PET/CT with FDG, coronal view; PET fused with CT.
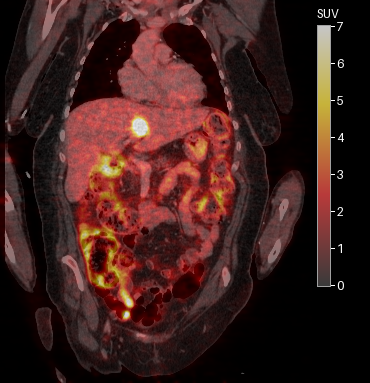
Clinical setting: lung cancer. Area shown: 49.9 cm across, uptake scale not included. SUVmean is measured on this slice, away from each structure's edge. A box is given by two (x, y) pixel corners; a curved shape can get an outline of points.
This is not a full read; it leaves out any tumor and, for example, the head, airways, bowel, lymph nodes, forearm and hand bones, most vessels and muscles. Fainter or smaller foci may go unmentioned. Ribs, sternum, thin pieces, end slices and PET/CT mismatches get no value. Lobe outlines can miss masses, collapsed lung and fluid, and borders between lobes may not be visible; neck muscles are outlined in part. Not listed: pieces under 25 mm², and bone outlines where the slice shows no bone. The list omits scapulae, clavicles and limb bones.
The plane lies in the middle of the trunk.
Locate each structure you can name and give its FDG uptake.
[{"structure": "gallbladder", "location": "(94, 156)-(114, 170)", "uptake": "no mean, as the focus overlaps it"}, {"structure": "liver", "location": "(65, 98)-(207, 201)", "uptake": "SUVmean 1.9 outside the focus"}, {"structure": "left lower lobe", "location": "(218, 108)-(227, 113)"}, {"structure": "right middle lobe", "location": "(70, 59)-(123, 108)", "uptake": "SUVmean 0.4"}, {"structure": "left upper lobe", "location": "outline (171, 24) (194, 26) (201, 33) (217, 70) (218, 82) (223, 91) (223, 99) (227, 109) (202, 103) (202, 100) (205, 100) (208, 96) (208, 86) (202, 80) (204, 76) (197, 71) (195, 65) (190, 61) (186, 61) (167, 43) (163, 32)", "uptake": "SUVmean 0.5"}, {"structure": "right upper lobe", "location": "(83, 19)-(138, 64)", "uptake": "SUVmean 0.4"}, {"structure": "pancreas", "location": "(148, 156)-(168, 168) and (129, 166)-(140, 183)", "uptake": "SUVmean 1.8"}, {"structure": "stomach", "location": "(183, 132)-(206, 161)", "uptake": "SUVmean 2.9; in or next to it: peak SUV 4.5 in this picture"}, {"structure": "myocardium", "location": "outline (168, 61) (187, 62) (201, 76) (203, 97) (194, 105) (178, 107) (165, 105) (158, 100) (153, 78) (162, 81) (168, 96) (176, 102) (190, 102) (199, 91) (195, 77) (187, 68) (178, 66) (164, 75) (160, 68) (162, 64)", "uptake": "SUVmean 1.4"}, {"structure": "right atrium", "location": "(116, 59)-(144, 100)", "uptake": "SUVmean 1.2"}, {"structure": "left ventricle", "location": "(154, 67)-(198, 101)", "uptake": "SUVmean 1.5"}, {"structure": "right ventricle", "location": "(143, 77)-(158, 103)", "uptake": "SUVmean 1.4"}, {"structure": "aorta", "location": "(132, 29)-(156, 73)", "uptake": "SUVmean 1.5"}, {"structure": "right iliac or femoral artery", "location": "(104, 321)-(109, 331)"}, {"structure": "portal and splenic vein", "location": "(132, 158)-(150, 173) and (122, 138)-(131, 144)", "uptake": "SUVmean 2.5"}, {"structure": "main pulmonary artery", "location": "(154, 44)-(170, 61)", "uptake": "SUVmean 1.5"}, {"structure": "right gluteus minimus", "location": "(69, 271)-(75, 288)"}, {"structure": "right iliopsoas", "location": "(82, 289)-(97, 328)", "uptake": "SUVmean 0.6"}, {"structure": "left hip bone", "location": "(222, 268)-(229, 285)"}, {"structure": "right hip bone", "location": "outline (63, 256) (71, 256) (76, 262) (76, 267) (81, 276) (82, 290) (77, 286) (74, 272) (63, 262) and (136, 332)-(142, 335)", "uptake": "SUVmean 1.3"}, {"structure": "right ribs", "location": "(119, 12)-(130, 20) and (102, 22)-(107, 29) and (88, 42)-(93, 48) and (80, 57)-(84, 63) and (75, 72)-(79, 79) and (70, 87)-(74, 96) and (65, 106)-(68, 116) and (60, 130)-(62, 140) and (59, 152)-(64, 161)"}, {"structure": "left ribs", "location": "(185, 17)-(191, 23) and (200, 30)-(204, 37) and (211, 53)-(215, 60) and (218, 70)-(222, 78) and (224, 87)-(227, 93) and (227, 101)-(229, 109) and (232, 121)-(237, 128) and (236, 142)-(239, 150) and (232, 162)-(238, 168)"}]
A focus of increased uptake lies in the liver, at (131, 116)-(148, 136); peak above SUV 7, the top of the scale. A focus of increased uptake lies at the edge of the gallbladder, at (95, 155)-(123, 176); peak above SUV 7, the top of the scale. Focal uptake in the chest, left of the midline, next to the left lower lobe and the left upper lobe, at (215, 110)-(226, 117): peak SUV 3.5 in this picture.
Further areas of uptake in the abdomen or pelvis: (80, 228)-(99, 263), (92, 275)-(111, 286), (120, 288)-(132, 306), (107, 262)-(122, 278), (105, 229)-(115, 241) and (108, 246)-(116, 260); highest among them: peak above SUV 7, the top of the scale.